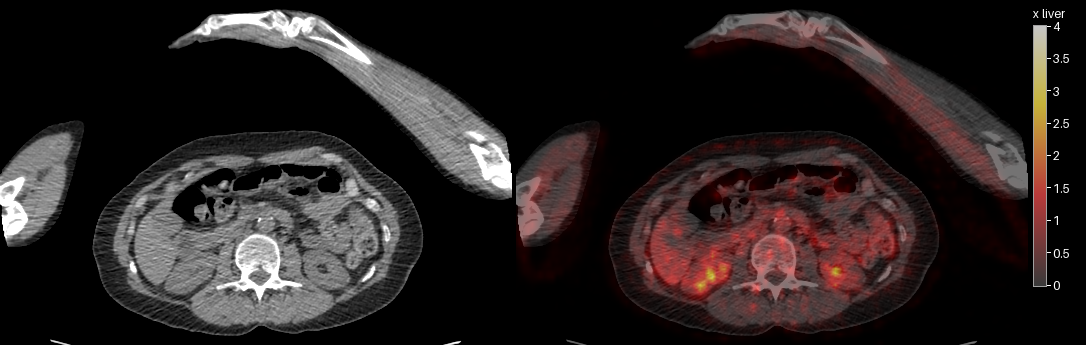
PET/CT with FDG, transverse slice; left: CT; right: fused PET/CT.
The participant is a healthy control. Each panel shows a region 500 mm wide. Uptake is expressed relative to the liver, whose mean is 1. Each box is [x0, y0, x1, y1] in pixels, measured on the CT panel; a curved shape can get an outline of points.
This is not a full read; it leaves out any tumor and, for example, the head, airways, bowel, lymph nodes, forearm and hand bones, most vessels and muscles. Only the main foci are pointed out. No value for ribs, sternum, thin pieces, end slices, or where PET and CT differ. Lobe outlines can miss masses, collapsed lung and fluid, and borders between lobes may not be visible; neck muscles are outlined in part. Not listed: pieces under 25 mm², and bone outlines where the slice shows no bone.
Abdominal level.
Structures:
Gallbladder: [153, 212, 182, 234]; about 0.3 x liver
Left kidney: [304, 250, 350, 289]; about 0.9 x liver
Right kidney: [166, 253, 214, 294]; about 1.5 x liver
Liver: [133, 195, 175, 285]; mean uptake on this slice 0.8 times the whole liver's mean
Aorta: [258, 216, 275, 232]; about 0.8 x liver
IVC: [232, 230, 238, 237]
Left paraspinal muscles: [264, 287, 328, 321]; about 0.3 x liver
Right paraspinal muscles: [194, 291, 256, 323]; about 0.3 x liver
Left psoas muscle: [283, 245, 300, 275]; about 0.3 x liver
Right psoas muscle: [217, 247, 231, 278]; about 0.4 x liver
Left humerus: [491, 177, 508, 188]
Right humerus: [5, 220, 24, 235]
Vertebra: outline 252,234 262,234 276,242 279,250 277,277 281,281 296,282 299,286 264,287 260,298 254,287 241,289 234,284 218,287 240,280 243,271 235,263 235,251; about 0.8 x liver
Right rib: [131, 262, 136, 270]
Left ribs: [383, 225, 390, 240] and [363, 267, 374, 280]
On PET there is increased uptake at [316, 267, 323, 275], in or next to the left kidney (up to 3.0 x liver). Increased uptake in or close to the right kidney lies at [181, 281, 189, 289] and [190, 268, 199, 281]; highest among them: up to 3.1 x liver.